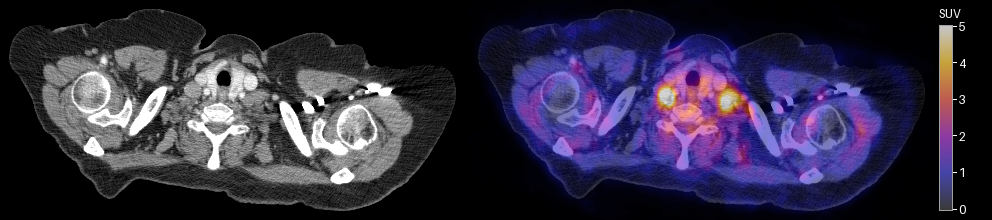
PET/CT with FDG, transverse slice; CT on the left, PET fused with CT on the right.
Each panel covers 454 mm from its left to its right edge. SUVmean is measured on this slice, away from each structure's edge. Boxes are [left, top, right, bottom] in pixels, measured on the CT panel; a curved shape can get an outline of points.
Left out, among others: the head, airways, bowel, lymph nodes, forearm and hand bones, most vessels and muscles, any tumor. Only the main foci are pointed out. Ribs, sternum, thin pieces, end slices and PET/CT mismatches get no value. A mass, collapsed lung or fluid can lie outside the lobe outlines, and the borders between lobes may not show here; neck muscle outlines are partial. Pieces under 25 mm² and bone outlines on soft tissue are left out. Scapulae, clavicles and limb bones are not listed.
Lower neck.
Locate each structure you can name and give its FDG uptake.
Left deep back muscles (part) [223, 137, 248, 164]: SUVmean 1.8. Right deep back muscles (part) [178, 134, 208, 159]: SUVmean 1.5. The cervical vertebrae (parts of two levels) are at [204, 103, 232, 121] and outline 189,120 203,123 209,133 215,135 223,134 230,126 245,125 248,130 236,134 227,133 220,140 217,146 219,165 212,168 207,165 213,153 212,140 205,131 189,127.
There is a focus of increased uptake in the lower neck, right of the midline, in front of the spine (peak above SUV 5, the top of the scale), at [190, 87, 205, 106]. There is a focus of increased uptake in the lower neck, far left of the midline (peak above SUV 5, the top of the scale), at [251, 90, 270, 111].